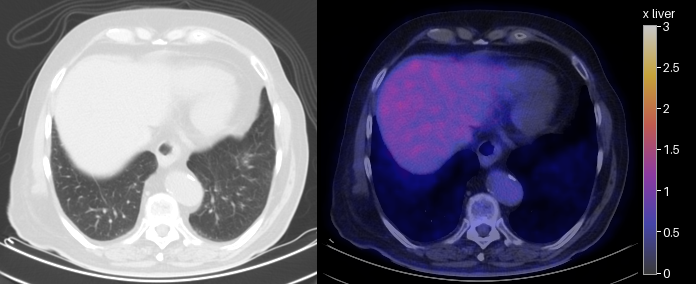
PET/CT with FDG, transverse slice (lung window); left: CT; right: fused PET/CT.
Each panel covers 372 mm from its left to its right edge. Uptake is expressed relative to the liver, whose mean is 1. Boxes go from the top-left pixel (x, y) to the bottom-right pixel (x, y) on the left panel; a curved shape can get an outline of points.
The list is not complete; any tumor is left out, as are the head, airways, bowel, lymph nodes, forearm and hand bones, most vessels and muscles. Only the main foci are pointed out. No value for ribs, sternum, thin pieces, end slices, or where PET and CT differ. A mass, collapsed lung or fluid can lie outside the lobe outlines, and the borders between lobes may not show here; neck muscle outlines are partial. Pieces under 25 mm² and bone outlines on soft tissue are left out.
Lower chest and upper abdomen.
Liver (55, 56) to (168, 171): here 0.9 times the whole liver's mean. Lower lobe of the left lung, (187, 129) to (275, 242), about 0.2 x liver. Lower lobe of the right lung (50, 119) to (157, 241): about 0.3 x liver. The upper lobe of the left lung is at (246, 87) to (273, 132). Heart muscle: (186, 81) to (238, 139). Right ventricle, (169, 64) to (227, 105), about 0.5 x liver. Aorta (166, 171) to (203, 206): about 0.6 x liver. IVC at (135, 129) to (149, 144). Left paraspinal muscles, (166, 244) to (209, 261), about 0.3 x liver. The right paraspinal muscles are at (114, 244) to (155, 260), about 0.3 x liver. Vertebrae (parts of three levels) at (157, 195) to (165, 197) and (147, 204) to (149, 214) and (149, 214) to (176, 225) and (147, 226) to (155, 234) and (169, 226) to (175, 234) and (146, 233) to (178, 247) and (157, 253) to (161, 260). The right ribs are at (51, 69) to (64, 91) and (45, 116) to (50, 139) and (44, 158) to (50, 179) and outline (62, 220) (64, 220) (87, 242) (97, 248) (89, 248) (82, 244) (71, 234) and (122, 220) to (147, 244). The left ribs are at (254, 64) to (267, 80) and (273, 106) to (279, 126) and (275, 151) to (281, 173) and outline (179, 219) (186, 229) (199, 239) (202, 244) (198, 245) (192, 243) (178, 230) (177, 222) and outline (259, 221) (261, 221) (258, 227) (241, 245) (234, 249) (221, 248) (235, 243).